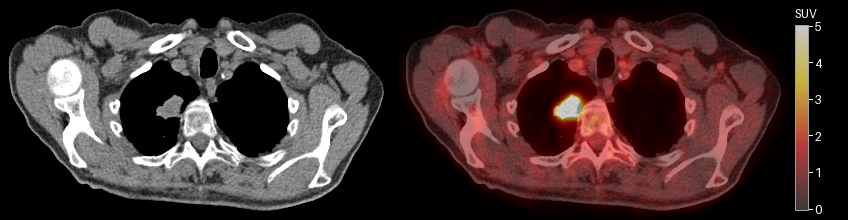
FDG PET/CT, axial view; left: CT; right: fused PET/CT.
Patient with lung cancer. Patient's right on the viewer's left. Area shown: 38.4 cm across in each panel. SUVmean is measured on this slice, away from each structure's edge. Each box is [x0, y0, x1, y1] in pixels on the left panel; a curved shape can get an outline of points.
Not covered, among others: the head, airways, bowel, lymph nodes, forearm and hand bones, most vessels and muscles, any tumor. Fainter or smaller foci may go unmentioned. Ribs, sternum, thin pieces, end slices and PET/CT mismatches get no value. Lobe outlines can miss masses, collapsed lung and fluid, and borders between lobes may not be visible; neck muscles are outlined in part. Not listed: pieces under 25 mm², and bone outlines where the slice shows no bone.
The slice passes through the thoracic inlet.
[{"structure": "left upper lobe", "location": "[211, 63, 287, 155]", "uptake": "SUVmean 0.4"}, {"structure": "right upper lobe", "location": "[122, 62, 196, 153]", "uptake": "SUVmean 0.5"}, {"structure": "left thyroid lobe", "location": "[214, 41, 227, 55]"}, {"structure": "right thyroid lobe", "location": "[189, 37, 209, 61]"}, {"structure": "left deep back muscles", "location": "[205, 160, 235, 181]", "uptake": "SUVmean 0.9"}, {"structure": "right deep back muscles", "location": "[170, 159, 196, 181]", "uptake": "SUVmean 0.9"}, {"structure": "left clavicle", "location": "[227, 31, 255, 51]", "uptake": "SUVmean 0.9"}, {"structure": "right clavicle", "location": "[148, 34, 183, 54]", "uptake": "SUVmean 0.7"}, {"structure": "right humerus", "location": "[48, 59, 82, 97]", "uptake": "SUVmean 0.5"}, {"structure": "left scapula", "location": "outline 332,105 341,108 346,119 330,134 323,163 329,181 310,186 319,166 314,157 299,158 277,172 285,163 318,144 324,113", "uptake": "SUVmean 1.1"}, {"structure": "right scapula", "location": "[54, 90, 97, 167]", "uptake": "SUVmean 1.2"}, {"structure": "vertebrae (parts of three levels)", "location": "[191, 99, 209, 107] and [184, 108, 215, 135] and outline 211,140 217,149 230,154 236,165 223,159 210,158 200,167 192,156 177,159 170,167 165,164 173,154 183,153 187,142 195,149 197,156 203,156", "uptake": "SUVmean 2.1"}, {"structure": "right ribs", "location": "[131, 63, 150, 78] and [110, 100, 119, 113] and [111, 122, 121, 135] and outline 177,146 176,152 165,163 144,164 134,161 134,157 162,156"}, {"structure": "left ribs", "location": "[260, 65, 279, 79] and [288, 99, 296, 112] and [287, 120, 296, 135] and [218, 138, 239, 159] and [256, 151, 283, 165]"}]
A focus of increased uptake lies in the right lung field, in or next to the right upper lobe, at [157, 94, 187, 120]; peak above SUV 5, the top of the scale.